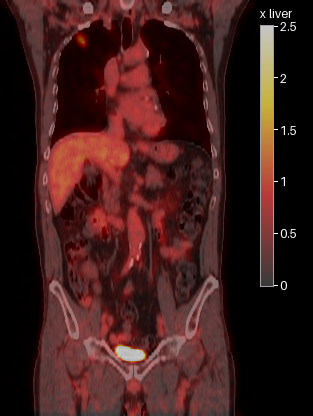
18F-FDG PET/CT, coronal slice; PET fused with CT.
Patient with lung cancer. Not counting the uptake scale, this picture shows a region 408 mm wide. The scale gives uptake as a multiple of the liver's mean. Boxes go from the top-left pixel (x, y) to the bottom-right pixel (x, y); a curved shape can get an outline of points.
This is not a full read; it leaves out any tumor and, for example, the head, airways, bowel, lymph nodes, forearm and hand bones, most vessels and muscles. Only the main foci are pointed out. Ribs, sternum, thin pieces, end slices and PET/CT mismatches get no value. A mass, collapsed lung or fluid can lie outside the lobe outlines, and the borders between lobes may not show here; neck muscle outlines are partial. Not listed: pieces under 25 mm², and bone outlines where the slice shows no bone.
The plane lies in the middle of the trunk.
Structures:
Bladder: (115, 347) to (146, 359); peak above the display maximum of 2.5 x liver
Gallbladder: (86, 169) to (89, 171)
Liver: (47, 131) to (129, 215); here 1.0 times the whole liver's mean
Lower lobe of the left lung: (155, 116) to (211, 152); about 0.2 x liver
Lower lobe of the right lung: (51, 113) to (105, 143); about 0.2 x liver
Middle lobe of the right lung: (56, 84) to (105, 121); about 0.2 x liver
Upper lobe of the left lung: (141, 22) to (204, 118); about 0.2 x liver
Upper lobe of the right lung: (58, 22) to (119, 87); about 0.2 x liver
Pancreas: (103, 185) to (118, 212) and (146, 166) to (162, 187); about 0.5 x liver
Stomach with its contents: (141, 141) to (179, 162); about 0.6 x liver
Heart muscle: (141, 106) to (166, 137)
Left atrium: (119, 94) to (151, 124); about 0.8 x liver
Right atrium: (108, 113) to (121, 124)
Left ventricle: (145, 113) to (155, 124)
Aorta: (127, 210) to (144, 255) and (124, 47) to (146, 65); about 0.8 x liver
Left external iliac artery: (157, 316) to (161, 324)
Right common iliac artery: (121, 256) to (133, 274)
Right external iliac artery: (101, 316) to (105, 324)
Left external iliac vein: (158, 325) to (163, 337)
Right external iliac or femoral vein: (100, 325) to (107, 337)
IVC: (106, 122) to (123, 143); about 0.8 x liver
Portal or splenic vein: outline (90, 156) (102, 156) (102, 159) (106, 160) (115, 169) (119, 175) (118, 180) (115, 180) (114, 177) (107, 174) (101, 165) (98, 165) (97, 162) (90, 159) and (146, 181) to (149, 187)
Pulmonary artery: (119, 66) to (147, 87); about 0.8 x liver
Left gluteus medius: (204, 297) to (221, 343); about 0.3 x liver
Right gluteus medius: (45, 310) to (53, 337)
Left gluteus minimus: (199, 300) to (211, 346); about 0.2 x liver
Right gluteus minimus: (53, 297) to (63, 337); about 0.3 x liver
Left iliopsoas muscle: (159, 282) to (198, 334) and (183, 360) to (199, 374); about 0.3 x liver
Right iliopsoas muscle: (68, 300) to (99, 337) and (67, 360) to (82, 374); about 0.4 x liver
Left pelvic bone: outline (174, 335) (179, 335) (180, 338) (183, 338) (176, 356) (170, 356) (169, 359) (160, 359) (159, 362) (155, 362) (145, 372) (141, 381) (138, 381) (138, 378) (134, 377) (134, 366) (142, 366) (143, 363) (146, 363) (161, 341) (165, 341) (166, 338) (173, 338); about 0.3 x liver
Left iliac bone: outline (210, 275) (215, 278) (217, 287) (214, 287) (211, 293) (208, 293) (203, 300) (194, 334) (192, 337) (186, 337) (185, 325) (188, 316); about 0.3 x liver
Right pelvic bone: outline (87, 338) (104, 341) (106, 346) (114, 353) (114, 356) (118, 357) (125, 366) (132, 366) (132, 374) (128, 381) (126, 381) (125, 375) (112, 362) (102, 362) (101, 359) (92, 359) (89, 356) (84, 343); about 0.4 x liver
Right iliac bone: outline (52, 282) (58, 282) (63, 291) (63, 296) (77, 325) (77, 337) (70, 337) (61, 303) (49, 287); about 0.3 x liver
Left clavicle: (163, 3) to (170, 12)
Right clavicle: (84, 3) to (91, 12)
Vertebra: (121, 3) to (132, 8)
Right ribs: (78, 22) to (89, 30) and (64, 38) to (70, 43) and (54, 53) to (59, 58) and (53, 69) to (58, 74) and (53, 84) to (56, 93) and (53, 103) to (56, 112) and (49, 125) to (54, 133) and (44, 147) to (49, 159) and (43, 175) to (46, 184) and (45, 200) to (50, 209)
Left ribs: (165, 22) to (176, 27) and (186, 34) to (192, 40) and (196, 47) to (202, 55) and (200, 63) to (205, 71) and (203, 81) to (206, 93) and (204, 100) to (207, 112) and (207, 122) to (211, 133) and (211, 147) to (216, 155) and (214, 169) to (217, 177) and (210, 197) to (214, 205)
There is a focus of increased uptake in the right lung field, in or next to the upper lobe of the right lung (up to 1.4 x liver), at (79, 38) to (83, 43).